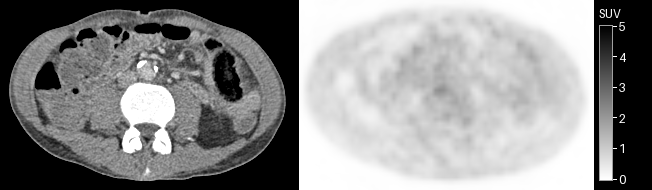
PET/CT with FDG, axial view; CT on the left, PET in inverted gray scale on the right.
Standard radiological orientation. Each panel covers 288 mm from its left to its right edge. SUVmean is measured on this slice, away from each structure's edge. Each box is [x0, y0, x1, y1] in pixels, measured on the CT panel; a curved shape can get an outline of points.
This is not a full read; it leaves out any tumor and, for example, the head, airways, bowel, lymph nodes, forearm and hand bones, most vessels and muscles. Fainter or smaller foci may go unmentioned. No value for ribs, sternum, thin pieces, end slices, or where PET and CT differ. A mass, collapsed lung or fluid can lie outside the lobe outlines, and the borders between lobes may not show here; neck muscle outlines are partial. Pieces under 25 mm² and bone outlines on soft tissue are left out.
Abdomen.
The aorta is at [137, 61, 156, 78], SUVmean 1.4. Inferior vena cava: [118, 70, 136, 86]. The left deep back muscles are at [153, 146, 214, 177], SUVmean 0.7. Right deep back muscles, [77, 141, 140, 177], SUVmean 0.7. The left psoas is at [172, 86, 199, 134], SUVmean 0.9. Right psoas, [90, 87, 120, 128], SUVmean 0.9. The vertebrae (parts of two levels) are at [121, 84, 174, 152] and [129, 138, 140, 152] and [153, 139, 165, 152], SUVmean 1.6.